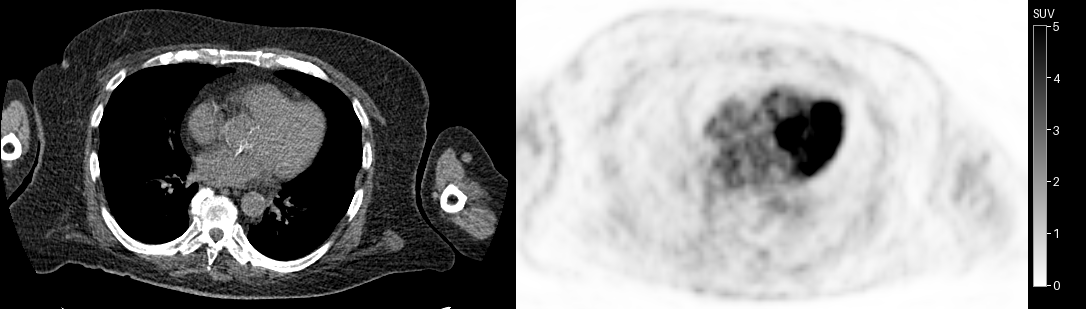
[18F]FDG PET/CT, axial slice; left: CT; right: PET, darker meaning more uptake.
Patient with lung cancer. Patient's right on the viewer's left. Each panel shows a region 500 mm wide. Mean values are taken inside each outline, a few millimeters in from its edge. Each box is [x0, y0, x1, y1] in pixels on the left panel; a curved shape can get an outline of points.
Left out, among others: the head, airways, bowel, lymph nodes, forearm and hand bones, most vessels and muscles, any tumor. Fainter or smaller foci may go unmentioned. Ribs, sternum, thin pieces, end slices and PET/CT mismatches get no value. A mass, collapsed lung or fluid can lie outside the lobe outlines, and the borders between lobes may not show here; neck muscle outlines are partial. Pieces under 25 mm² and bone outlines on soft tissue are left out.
Thoracic level.
Left lower lobe, [248, 185, 351, 260], SUVmean 0.7. Right lower lobe [101, 160, 190, 243]: SUVmean 0.7. Right middle lobe, [98, 66, 228, 169], SUVmean 0.5. Left upper lobe, [275, 70, 360, 193], SUVmean 0.5. Right upper lobe: [167, 64, 210, 69]. Myocardium, outline 300,101 313,101 325,110 327,134 310,165 293,176 278,176 274,167 294,163 311,145 315,134 314,117 308,111 297,111 267,136 258,131 257,123, above SUV 5, the top of the scale. The left atrium is at [198, 146, 271, 185], SUVmean 2.9. Right atrium, [188, 100, 222, 143], SUVmean 2.5. The left ventricle is at [248, 112, 314, 168], above SUV 5, the top of the scale. Right ventricle, [228, 84, 291, 122], SUVmean 2.8. The aorta is at [220, 118, 245, 146] and [241, 192, 265, 217], SUVmean 2.3. Left deep back muscles [215, 254, 256, 279]: SUVmean 0.8. The right deep back muscles are at [169, 249, 205, 268], SUVmean 1.0. Left humerus [440, 184, 465, 212]: SUVmean 0.9. Right humerus, [1, 133, 21, 159], SUVmean 0.9. The sternum is at [220, 50, 261, 64]. Vertebrae (parts of two levels) at outline 228,203 236,209 231,240 247,260 240,262 227,245 223,243 217,248 207,240 200,240 193,251 183,253 184,247 203,233 204,224 219,223 228,217 and [208, 247, 220, 263]. Right ribs: [144, 52, 171, 65] and [106, 72, 123, 89] and [92, 106, 102, 126] and [91, 154, 99, 182] and outline 103,209 127,237 147,246 177,239 193,220 198,222 199,230 174,253 141,253 127,248 115,236 104,219. Left ribs: [317, 70, 327, 79] and [354, 100, 367, 126] and [363, 144, 370, 168] and [348, 190, 362, 220] and outline 238,225 259,254 284,263 308,257 328,245 319,257 299,270 274,270 255,265 249,259 233,236.